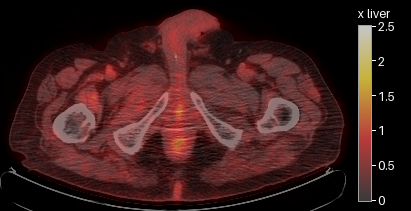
PET/CT with FDG, axial slice; PET fused with CT.
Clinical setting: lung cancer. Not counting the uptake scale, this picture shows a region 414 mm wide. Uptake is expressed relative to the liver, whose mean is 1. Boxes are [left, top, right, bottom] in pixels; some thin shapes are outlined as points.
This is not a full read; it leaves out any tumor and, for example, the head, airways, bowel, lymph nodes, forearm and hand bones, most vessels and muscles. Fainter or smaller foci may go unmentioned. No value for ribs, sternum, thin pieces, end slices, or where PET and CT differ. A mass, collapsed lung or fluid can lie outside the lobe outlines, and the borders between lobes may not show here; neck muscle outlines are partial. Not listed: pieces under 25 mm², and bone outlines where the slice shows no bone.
Pelvic level.
| Structure | Location | Uptake |
|---|---|---|
| left gluteus maximus | [202, 140, 297, 184] | mean uptake 0.4 times the liver's |
| right gluteus maximus | [50, 147, 155, 186] | mean uptake 0.4 times the liver's |
| right iliopsoas | [78, 85, 97, 106] | mean uptake 0.8 times the liver's |
| left inferior pubic (ischiopubic) ramus and ischium | outline 191,92 201,99 207,111 214,117 242,131 234,148 230,149 211,132 194,106 | mean uptake 0.2 times the liver's |
| right inferior pubic (ischiopubic) ramus and ischium | outline 165,93 168,94 166,104 147,127 138,150 133,154 124,152 115,142 113,133 140,121 | mean uptake 0.3 times the liver's |
| left femur | [257, 98, 299, 132] | mean uptake 0.2 times the liver's |
| right femur | [52, 103, 94, 143] | mean uptake 0.2 times the liver's |